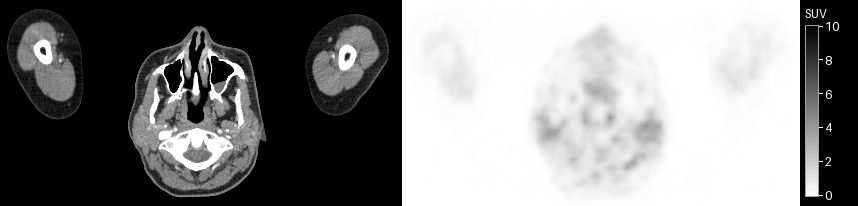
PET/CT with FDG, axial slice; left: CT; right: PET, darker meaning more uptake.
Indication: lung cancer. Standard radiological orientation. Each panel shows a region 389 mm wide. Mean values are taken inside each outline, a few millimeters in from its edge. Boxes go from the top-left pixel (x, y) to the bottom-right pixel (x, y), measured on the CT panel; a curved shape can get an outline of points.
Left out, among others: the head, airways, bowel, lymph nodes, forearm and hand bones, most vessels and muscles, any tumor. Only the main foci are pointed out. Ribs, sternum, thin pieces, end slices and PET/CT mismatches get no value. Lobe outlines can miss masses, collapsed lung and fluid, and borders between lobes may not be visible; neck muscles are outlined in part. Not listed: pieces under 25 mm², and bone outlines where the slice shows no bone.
Level of the upper cervical spine.
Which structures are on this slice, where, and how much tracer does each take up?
| Structure | Location | Uptake |
|---|---|---|
| left humerus | (339, 45) to (355, 71) | SUVmean 0.5 |
| right humerus | (34, 40) to (51, 64) | SUVmean 0.3 |
| cervical vertebrae (parts of two levels) | (159, 129) to (232, 170) and (191, 135) to (201, 147) | SUVmean 1.5 |